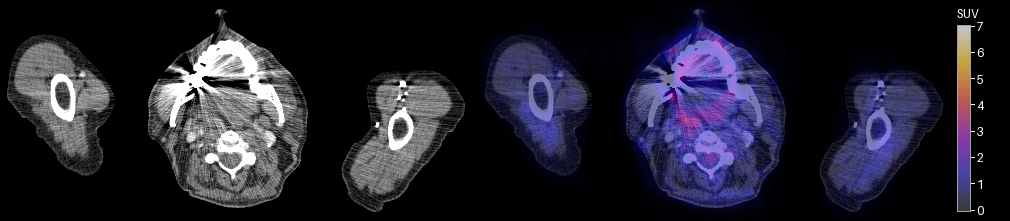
PET/CT with FDG, axial slice; CT on the left, PET fused with CT on the right.
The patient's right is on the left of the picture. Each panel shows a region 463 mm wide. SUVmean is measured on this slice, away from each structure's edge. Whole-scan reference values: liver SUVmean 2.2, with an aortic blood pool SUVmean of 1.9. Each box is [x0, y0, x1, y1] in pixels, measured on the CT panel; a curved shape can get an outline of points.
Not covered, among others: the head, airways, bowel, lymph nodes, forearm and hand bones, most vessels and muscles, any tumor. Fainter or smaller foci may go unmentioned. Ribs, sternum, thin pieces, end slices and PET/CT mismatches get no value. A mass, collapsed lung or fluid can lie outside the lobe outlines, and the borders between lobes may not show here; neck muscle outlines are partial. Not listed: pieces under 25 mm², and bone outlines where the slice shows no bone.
Level of the upper cervical spine.
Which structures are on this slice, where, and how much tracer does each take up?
[{"structure": "left humerus", "location": "[388, 107, 413, 150]", "uptake": "SUVmean 1.1"}, {"structure": "right humerus", "location": "[51, 73, 75, 121]", "uptake": "SUVmean 0.8"}, {"structure": "cervical vertebrae (parts of two levels)", "location": "[221, 130, 239, 141] and outline 240,139 248,144 243,152 254,153 256,158 254,163 244,161 232,177 220,164 227,169 234,169 243,161 244,153 220,151 218,142 222,142 227,149 232,149 238,145 and [206, 153, 216, 161]"}]